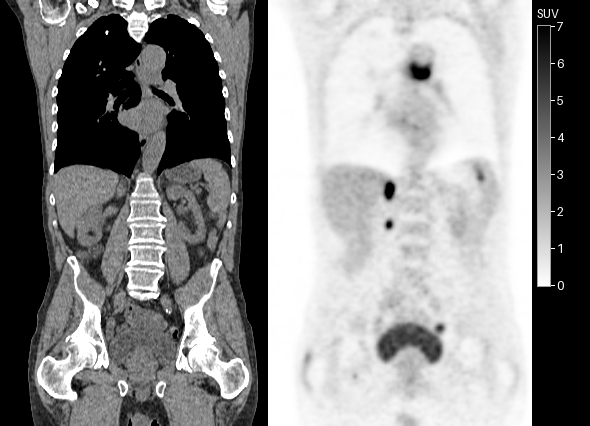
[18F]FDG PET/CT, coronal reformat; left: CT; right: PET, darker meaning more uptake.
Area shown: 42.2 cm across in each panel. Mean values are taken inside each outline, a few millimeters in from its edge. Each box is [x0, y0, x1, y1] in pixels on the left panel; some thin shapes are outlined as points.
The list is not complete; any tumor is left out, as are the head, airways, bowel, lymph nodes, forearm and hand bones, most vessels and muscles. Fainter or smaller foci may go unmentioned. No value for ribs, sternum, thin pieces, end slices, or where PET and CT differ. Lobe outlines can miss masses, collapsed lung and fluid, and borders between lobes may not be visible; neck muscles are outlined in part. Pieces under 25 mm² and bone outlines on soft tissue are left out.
The plane lies in the middle of the trunk.
[{"structure": "right adrenal gland", "location": "[117, 180, 125, 196]", "uptake": "no mean, as the focus overlaps it"}, {"structure": "urinary bladder", "location": "[110, 330, 173, 359]", "uptake": "peak SUV 6.0 in this picture"}, {"structure": "left kidney", "location": "outline 171,184 178,184 182,188 192,191 200,206 205,229 200,241 190,243 184,239 180,225 183,223 183,226 186,227 191,235 196,232 198,225 184,196 179,196 174,200 170,200 166,196 166,188", "uptake": "SUVmean 1.6, below the liver"}, {"structure": "right kidney", "location": "[76, 206, 101, 245]", "uptake": "SUVmean 1.8, similar to the liver"}, {"structure": "liver", "location": "[54, 165, 118, 235]", "uptake": "SUVmean 2.0"}, {"structure": "left lower lobe", "location": "[158, 83, 229, 174] and [162, 75, 171, 80]", "uptake": "SUVmean 0.3, well below the liver"}, {"structure": "right lower lobe", "location": "[54, 98, 139, 175] and [123, 83, 139, 108] and [127, 75, 132, 80] and [112, 90, 118, 95]", "uptake": "SUVmean 0.4, well below the liver"}, {"structure": "left upper lobe", "location": "[146, 15, 222, 98]", "uptake": "SUVmean 0.3, well below the liver"}, {"structure": "right upper lobe", "location": "[57, 15, 139, 112]", "uptake": "SUVmean 0.4, well below the liver"}, {"structure": "spleen", "location": "[187, 158, 229, 211]", "uptake": "SUVmean 1.6 away from the focus, below the liver"}, {"structure": "stomach", "location": "[166, 165, 200, 181]", "uptake": "SUVmean 0.5, well below the liver"}, {"structure": "left atrium", "location": "[124, 105, 159, 128]", "uptake": "SUVmean 2.1, similar to the liver"}, {"structure": "aorta", "location": "[142, 131, 165, 172] and [142, 47, 165, 70]", "uptake": "SUVmean 1.6, below the liver"}, {"structure": "left iliac vein", "location": "[161, 297, 169, 305]"}, {"structure": "right iliac vein", "location": "[115, 291, 123, 301]"}, {"structure": "pulmonary artery", "location": "[166, 81, 179, 102]", "uptake": "SUVmean 2.1, similar to the liver"}, {"structure": "left gluteus maximus", "location": "[217, 407, 228, 421]"}, {"structure": "left gluteus medius", "location": "[212, 268, 242, 354]", "uptake": "SUVmean 0.6"}, {"structure": "right gluteus medius", "location": "[41, 265, 73, 356]", "uptake": "SUVmean 0.7"}, {"structure": "left gluteus minimus", "location": "outline 204,306 212,306 214,324 228,345 230,351 228,356 224,354 213,339 203,320", "uptake": "SUVmean 0.9"}, {"structure": "right gluteus minimus", "location": "outline 76,300 81,304 81,318 78,327 67,336 58,352 53,356 49,356 50,351 60,341 70,322", "uptake": "SUVmean 0.7"}, {"structure": "left psoas", "location": "[162, 203, 187, 279]", "uptake": "SUVmean 0.6"}, {"structure": "left iliopsoas", "location": "[180, 268, 208, 305]", "uptake": "SUVmean 0.6"}, {"structure": "right psoas", "location": "[101, 205, 127, 282]", "uptake": "SUVmean 0.7 away from the focus"}, {"structure": "right iliopsoas", "location": "[80, 270, 104, 303]", "uptake": "SUVmean 0.7"}, {"structure": "left ilium and acetabulum", "location": "outline 215,257 219,259 220,264 212,290 201,306 201,316 205,329 214,341 212,346 199,346 190,352 187,350 184,353 188,364 189,360 190,371 177,369 176,362 180,350 180,342 184,335 184,312 188,306 197,301 202,293 208,290 211,282 209,270", "uptake": "SUVmean 0.9"}, {"structure": "left inferior pubic (ischiopubic) ramus", "location": "[156, 381, 165, 397]", "uptake": "SUVmean 1.3"}, {"structure": "right ilium and acetabulum", "location": "outline 70,255 75,255 75,260 78,263 79,282 84,294 92,300 93,304 96,304 99,310 99,329 104,343 104,350 106,351 106,359 108,360 106,367 95,367 98,359 96,350 93,350 87,344 79,344 67,339 79,327 85,309 84,302 74,286 74,270 67,260", "uptake": "SUVmean 0.9"}, {"structure": "right inferior pubic (ischiopubic) ramus", "location": "[118, 381, 126, 395]"}, {"structure": "sacrum", "location": "[129, 291, 157, 299]"}, {"structure": "right clavicle", "location": "[88, 0, 97, 7]"}, {"structure": "left femur", "location": "[188, 343, 248, 399]", "uptake": "SUVmean 0.6"}, {"structure": "right femur", "location": "[37, 342, 96, 401]", "uptake": "SUVmean 0.6"}, {"structure": "left humerus", "location": "[210, 0, 227, 5]"}, {"structure": "right humerus", "location": "[38, 0, 69, 23]", "uptake": "SUVmean 0.7"}, {"structure": "left scapula", "location": "[207, 0, 226, 14]", "uptake": "SUVmean 1.0"}, {"structure": "right scapula", "location": "[76, 4, 85, 12] and [59, 21, 64, 25]"}, {"structure": "vertebrae (parts of 9 levels)", "location": "[127, 0, 133, 1] and [144, 0, 151, 1] and [112, 0, 133, 8] and [144, 0, 164, 8] and [128, 15, 147, 31] and [130, 32, 143, 42] and [131, 178, 157, 196] and [127, 201, 165, 220] and [128, 223, 164, 243] and [127, 246, 165, 265] and [126, 266, 162, 290]", "uptake": "SUVmean 1.3"}, {"structure": "right ribs", "location": "[122, 13, 126, 18] and [76, 28, 85, 37] and [63, 51, 69, 59] and [56, 69, 61, 78] and [52, 86, 57, 97] and [52, 103, 57, 113] and [52, 122, 57, 130] and [52, 139, 56, 149] and [49, 163, 53, 174] and [49, 193, 53, 204] and [53, 220, 55, 224]"}, {"structure": "left ribs", "location": "[149, 15, 158, 20] and [187, 19, 198, 25] and [205, 34, 212, 42] and [213, 53, 220, 61] and [219, 69, 224, 78] and [222, 86, 226, 97] and [224, 109, 228, 119] and [227, 131, 231, 142] and [230, 156, 234, 164] and [231, 193, 235, 202] and [227, 221, 230, 226]"}]
There is a focus of increased uptake over the right adrenal gland (peak above SUV 7, the top of the scale), at [115, 180, 126, 200]. A focus of increased uptake lies in the chest, left of the midline, next to the aorta and the left upper lobe, at [137, 62, 163, 82]; peak above SUV 7, the top of the scale. A focus of increased uptake lies in the right psoas, at [118, 220, 123, 228]; peak above SUV 7, the top of the scale. Focal uptake in the spleen, at [210, 175, 214, 179]: peak SUV 4.7 in this picture.
There is also increased uptake at [168, 325, 174, 331] (peak SUV 5.8 in this picture).